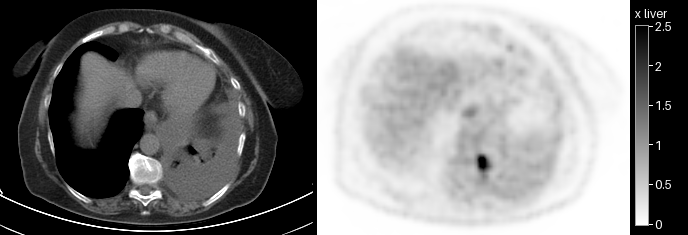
PET/CT with FDG, axial slice; left: CT; right: PET, darker meaning more uptake.
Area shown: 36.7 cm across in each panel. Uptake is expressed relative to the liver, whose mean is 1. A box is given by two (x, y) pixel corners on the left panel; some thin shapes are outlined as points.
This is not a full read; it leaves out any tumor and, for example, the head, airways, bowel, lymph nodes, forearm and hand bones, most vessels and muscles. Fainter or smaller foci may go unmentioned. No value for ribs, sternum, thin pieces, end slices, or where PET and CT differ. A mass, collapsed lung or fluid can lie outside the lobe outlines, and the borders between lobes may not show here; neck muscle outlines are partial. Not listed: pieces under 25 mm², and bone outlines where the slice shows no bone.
Level of the lung bases and upper abdomen.
Anatomy and uptake:
Liver: (76, 52)-(133, 143); here 0.8 times the whole liver's mean
Left lower lobe: (189, 148)-(195, 154)
Right lower lobe: (49, 59)-(142, 197); mean uptake 0.3 times the liver's
Right middle lobe: outline (91, 41) (112, 49) (117, 56) (113, 58) (105, 55) (99, 49) (86, 48) (76, 57) (76, 60) (68, 58) (82, 44)
Myocardium: (165, 62)-(216, 113)
Right atrium: (136, 76)-(143, 84)
Left ventricle: (180, 68)-(211, 99); mean uptake 0.5 times the liver's
Right ventricle: (138, 51)-(198, 85); mean uptake 0.6 times the liver's
Aorta: (140, 134)-(158, 153); mean uptake 0.8 times the liver's
Inferior vena cava: (121, 90)-(142, 107); mean uptake 0.7 times the liver's
Left deep back muscles: (150, 202)-(181, 214)
Right deep back muscles: (102, 201)-(139, 212); mean uptake 0.2 times the liver's
Vertebrae (parts of two levels): (129, 155)-(160, 172) and (132, 173)-(158, 182) and (129, 192)-(160, 204)
Right ribs: (54, 64)-(61, 76) and (45, 95)-(49, 107) and (48, 131)-(54, 153) and (66, 185)-(90, 202)
Left ribs: (208, 53)-(218, 62) and (231, 78)-(239, 88) and (239, 103)-(244, 115) and (238, 134)-(244, 154) and (203, 185)-(228, 205)
Focal uptake in the lower chest or upper abdomen, left of the midline, next to the spine, at (161, 156)-(173, 169): peak above 2.5 times the liver's mean, the top of the scale.